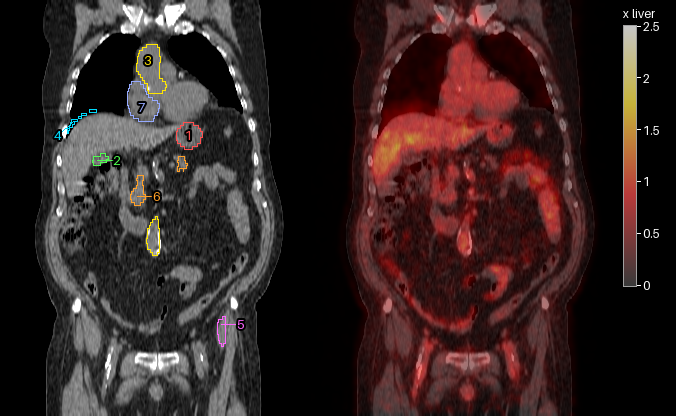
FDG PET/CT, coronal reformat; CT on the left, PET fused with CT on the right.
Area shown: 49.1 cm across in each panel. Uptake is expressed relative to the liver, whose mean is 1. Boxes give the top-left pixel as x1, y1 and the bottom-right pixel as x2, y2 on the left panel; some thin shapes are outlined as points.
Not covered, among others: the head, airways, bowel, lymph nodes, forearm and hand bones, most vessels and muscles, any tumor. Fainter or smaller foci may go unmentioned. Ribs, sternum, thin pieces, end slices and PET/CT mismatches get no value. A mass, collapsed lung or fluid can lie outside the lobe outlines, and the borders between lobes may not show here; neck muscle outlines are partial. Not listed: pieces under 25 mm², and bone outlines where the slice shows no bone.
The plane lies in the middle of the trunk.
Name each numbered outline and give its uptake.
1: stomach, mean uptake 0.6 times the liver's
2: gallbladder, mean uptake 0.4 times the liver's
3: aorta, mean uptake 0.8 times the liver's
4: right lower lobe
5: left iliopsoas
6: pancreas, mean uptake 0.5 times the liver's
7: right atrium, mean uptake 0.7 times the liver's
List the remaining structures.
Liver: x1=62 y1=113 x2=179 y2=196; here 0.9 times the whole liver's mean
Right middle lobe: x1=70 y1=81 x2=129 y2=118; mean uptake 0.3 times the liver's
Left upper lobe: x1=169 y1=31 x2=242 y2=112; mean uptake 0.2 times the liver's
Right upper lobe: x1=77 y1=34 x2=138 y2=87; mean uptake 0.2 times the liver's
Myocardium: outline 173,81 198,81 199,84 203,84 203,87 206,88 208,102 203,112 200,112 196,118 188,118 187,121 170,121 169,118 165,118 163,115 161,103 165,103 168,112 172,113 173,116 187,116 188,113 195,112 202,99 201,91 197,87 193,87 192,83 185,83 184,87 178,87 177,90 174,90 171,87
Left ventricle: x1=160 y1=84 x2=201 y2=115; mean uptake 0.8 times the liver's
Left femoral artery: x1=197 y1=341 x2=207 y2=368
Right external iliac or femoral artery: x1=106 y1=341 x2=115 y2=371
Left femoral vein: x1=193 y1=344 x2=201 y2=368
Right femoral vein: x1=111 y1=344 x2=120 y2=365
Portal and splenic vein: x1=137 y1=166 x2=147 y2=174 and x1=125 y1=147 x2=129 y2=152 and x1=169 y1=163 x2=173 y2=168
Pulmonary artery: x1=160 y1=63 x2=175 y2=80; mean uptake 0.8 times the liver's
Right iliopsoas: x1=82 y1=316 x2=101 y2=356; mean uptake 0.3 times the liver's
Left pubic bone: x1=158 y1=353 x2=178 y2=368; mean uptake 0.4 times the liver's
Left ilium: x1=231 y1=297 x2=236 y2=309
Right pubic bone: x1=135 y1=353 x2=156 y2=368; mean uptake 0.5 times the liver's
Right ilium: x1=73 y1=300 x2=80 y2=312
Left clavicle: x1=164 y1=6 x2=184 y2=27; mean uptake 0.3 times the liver's
Right clavicle: x1=123 y1=6 x2=142 y2=27; mean uptake 0.3 times the liver's
Sternum: x1=156 y1=16 x2=163 y2=27 and x1=144 y1=16 x2=148 y2=24
Right ribs: x1=100 y1=34 x2=107 y2=43 and x1=85 y1=53 x2=89 y2=62 and x1=73 y1=69 x2=78 y2=77 and x1=70 y1=84 x2=74 y2=93 and x1=67 y1=103 x2=71 y2=112 and x1=61 y1=125 x2=66 y2=137 and x1=57 y1=156 x2=60 y2=165 and x1=58 y1=185 x2=63 y2=190
Left ribs: x1=184 y1=22 x2=192 y2=33 and x1=203 y1=31 x2=209 y2=40 and x1=218 y1=47 x2=225 y2=55 and x1=229 y1=66 x2=233 y2=74 and x1=236 y1=84 x2=240 y2=93 and x1=241 y1=100 x2=246 y2=108 and x1=248 y1=119 x2=254 y2=130 and x1=254 y1=153 x2=257 y2=165 and x1=257 y1=181 x2=260 y2=187